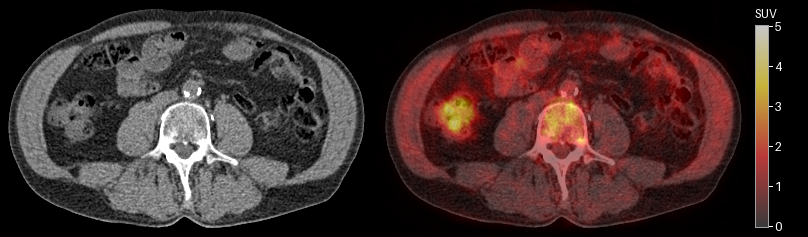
FDG PET/CT, axial slice; CT on the left, PET fused with CT on the right.
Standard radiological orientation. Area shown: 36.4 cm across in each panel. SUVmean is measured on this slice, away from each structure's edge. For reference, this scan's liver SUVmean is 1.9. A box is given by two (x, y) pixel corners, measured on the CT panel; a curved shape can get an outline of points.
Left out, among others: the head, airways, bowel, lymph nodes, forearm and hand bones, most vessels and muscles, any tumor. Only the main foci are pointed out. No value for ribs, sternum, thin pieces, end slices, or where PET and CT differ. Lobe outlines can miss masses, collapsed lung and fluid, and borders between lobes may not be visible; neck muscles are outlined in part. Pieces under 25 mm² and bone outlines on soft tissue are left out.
Abdominal level.
On this slice:
- Aorta: (181, 79)-(200, 96); SUVmean about 1.6, below the liver
- Inferior vena cava: (158, 91)-(176, 102)
- Left deep back muscles: (194, 167)-(256, 216); SUVmean about 0.6
- Right deep back muscles: (112, 163)-(182, 216); SUVmean about 0.6
- Left psoas: (215, 103)-(249, 153); SUVmean about 0.7
- Right psoas: (118, 103)-(157, 153); SUVmean about 0.8
- Vertebra: outline (184, 102) (194, 103) (205, 111) (211, 146) (218, 153) (236, 160) (236, 164) (223, 159) (207, 162) (203, 155) (194, 161) (186, 179) (188, 199) (184, 195) (180, 171) (174, 163) (167, 161) (163, 152) (159, 156) (150, 155) (160, 142) (161, 117) (169, 106); SUVmean about 2.3